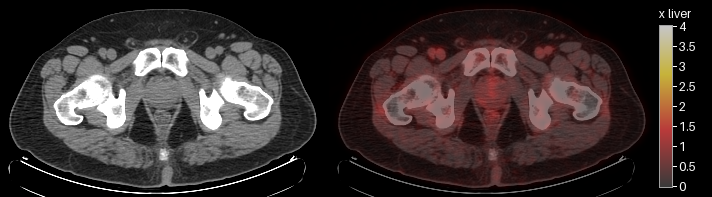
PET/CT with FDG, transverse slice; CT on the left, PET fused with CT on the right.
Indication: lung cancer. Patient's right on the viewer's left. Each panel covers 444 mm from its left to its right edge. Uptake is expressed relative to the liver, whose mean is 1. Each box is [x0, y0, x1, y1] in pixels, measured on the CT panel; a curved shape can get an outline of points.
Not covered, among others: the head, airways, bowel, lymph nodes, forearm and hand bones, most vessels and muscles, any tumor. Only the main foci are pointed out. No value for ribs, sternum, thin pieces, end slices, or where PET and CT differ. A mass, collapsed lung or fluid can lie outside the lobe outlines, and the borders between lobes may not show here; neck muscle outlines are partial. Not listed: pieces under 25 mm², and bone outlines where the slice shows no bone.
The slice passes through the pelvis.
Left femoral artery at [215, 46, 222, 54]. Right femoral artery: [98, 48, 105, 56]. The left femoral vein is at [205, 47, 215, 58]. The right femoral vein is at [106, 49, 116, 59]. Left gluteus maximus, [183, 116, 279, 164], mean uptake 0.3 times the liver's. Right gluteus maximus, [50, 123, 145, 167], mean uptake 0.3 times the liver's. Right gluteus medius at [47, 92, 53, 103]. The left iliopsoas is at [222, 56, 247, 78], mean uptake 0.3 times the liver's. Right iliopsoas [78, 56, 101, 72]: mean uptake 0.3 times the liver's. Left ischium [199, 90, 222, 129]: mean uptake 0.4 times the liver's. Left pubic bone [162, 48, 186, 75]: mean uptake 0.5 times the liver's. The right ischium is at [99, 89, 124, 127], mean uptake 0.4 times the liver's. The right pubic bone is at [134, 48, 159, 75], mean uptake 0.6 times the liver's. The coccyx or lowest sacrum is at [161, 151, 166, 159]. Left femur [214, 75, 272, 119]: mean uptake 0.2 times the liver's. Right femur [54, 74, 112, 124]: mean uptake 0.3 times the liver's.